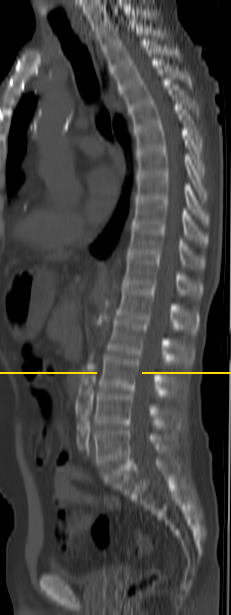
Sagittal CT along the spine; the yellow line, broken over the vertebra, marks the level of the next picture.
The slice is at L3.
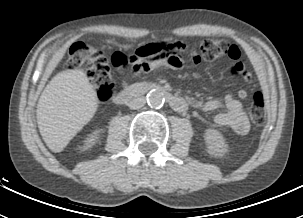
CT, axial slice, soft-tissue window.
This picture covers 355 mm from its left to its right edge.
Cross-sectional areas at the third lumbar vertebra:
Subcutaneous fat: 131 cm²
Skeletal muscle: 180 cm², mean density 18 HU
Visceral fat: 139 cm²